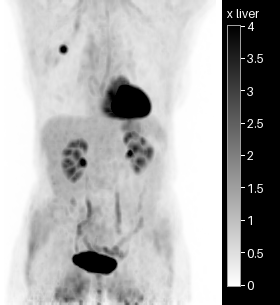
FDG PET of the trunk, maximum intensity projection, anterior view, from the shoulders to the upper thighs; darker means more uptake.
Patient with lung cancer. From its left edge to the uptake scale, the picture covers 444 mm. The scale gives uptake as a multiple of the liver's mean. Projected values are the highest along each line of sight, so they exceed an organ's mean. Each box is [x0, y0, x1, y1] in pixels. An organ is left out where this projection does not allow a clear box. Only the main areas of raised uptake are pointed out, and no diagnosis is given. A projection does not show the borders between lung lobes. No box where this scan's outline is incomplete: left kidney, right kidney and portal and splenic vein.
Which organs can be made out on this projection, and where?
Organs that stand out:
- Heart: [85, 74, 151, 122]; peak above the display maximum of 4 x liver
- Bladder: [70, 247, 118, 275]; peak above the display maximum of 4 x liver
There is a focus of increased uptake in the right lung field, in or next to the upper lobe of the right lung (peak above the display maximum of 4 x liver), at [58, 45, 68, 54]. There is a focus of increased uptake in the right thigh (up to 2.8 x liver), at [55, 289, 75, 303]. There is a focus of increased uptake over the right paraspinal muscles (up to 1.6 x liver), at [87, 42, 94, 60].
Further areas of uptake project over the abdomen or pelvis at [77, 199, 92, 235], [70, 277, 85, 298], [101, 247, 118, 255], [87, 242, 93, 249] and [95, 274, 101, 278]; brightest of these: up to 2.8 x liver.